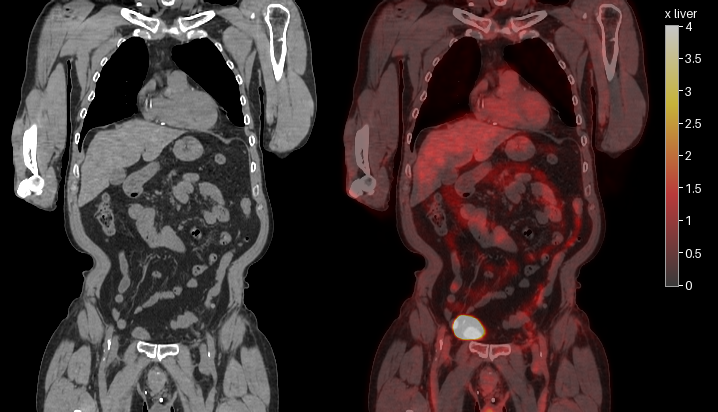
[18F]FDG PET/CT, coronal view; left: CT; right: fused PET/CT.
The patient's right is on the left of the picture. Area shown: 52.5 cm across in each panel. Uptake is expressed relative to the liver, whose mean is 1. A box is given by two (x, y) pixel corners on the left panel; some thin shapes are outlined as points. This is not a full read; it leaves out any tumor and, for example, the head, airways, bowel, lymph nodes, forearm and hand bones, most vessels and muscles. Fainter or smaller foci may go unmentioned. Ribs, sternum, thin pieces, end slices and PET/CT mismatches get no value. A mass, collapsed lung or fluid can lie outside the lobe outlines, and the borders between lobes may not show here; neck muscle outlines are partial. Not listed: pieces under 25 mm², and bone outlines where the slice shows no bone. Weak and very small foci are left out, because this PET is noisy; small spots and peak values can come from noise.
The plane lies in the front part of the trunk.
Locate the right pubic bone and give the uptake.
At (138, 342)-(155, 358); mean uptake 0.9 times the liver's.
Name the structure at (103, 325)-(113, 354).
Right external iliac or femoral artery.
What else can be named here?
Left humerus: (265, 3)-(289, 80); mean uptake 0.4 times the liver's
Right clavicle: (121, 9)-(159, 33); mean uptake 0.6 times the liver's
Stomach: (173, 136)-(202, 160) and (144, 161)-(159, 175); mean uptake 0.7 times the liver's
Gallbladder: (109, 167)-(125, 184); mean uptake 0.5 times the liver's
Right upper lobe: (97, 38)-(147, 87); mean uptake 0.2 times the liver's
Left ventricle: (187, 94)-(213, 124); mean uptake 0.9 times the liver's
Liver: (79, 120)-(183, 206); mean uptake on this slice 1.0 times the whole liver's mean
Left pubic bone: (157, 343)-(178, 360); mean uptake 0.9 times the liver's
Right ventricle: (158, 79)-(188, 127); mean uptake 1.1 times the liver's
Left femoral vein: (199, 343)-(207, 363)
Right femur: (73, 409)-(81, 411)
Left clavicle: (179, 10)-(213, 31); mean uptake 0.6 times the liver's
Right middle lobe: (82, 85)-(140, 129); mean uptake 0.2 times the liver's
Left external iliac or femoral artery: (206, 331)-(214, 358); mean uptake 0.9 times the liver's
Pulmonary artery: (168, 70)-(186, 81); mean uptake 1.0 times the liver's
Right iliopsoas: (89, 309)-(103, 342); mean uptake 0.4 times the liver's
Sternum: (170, 28)-(180, 34)
Right femoral vein: (110, 336)-(118, 354)
Left upper lobe: (173, 38)-(242, 125); mean uptake 0.2 times the liver's
Right lower lobe: (79, 129)-(87, 149)
Left ribs: (199, 31)-(207, 37) and (215, 43)-(222, 50) and (226, 60)-(233, 68) and (236, 75)-(242, 83) and (240, 97)-(244, 103) and (244, 114)-(248, 124) and (249, 135)-(254, 144) and (252, 161)-(254, 171) and (253, 185)-(257, 194)
Right humerus: (23, 123)-(43, 191); mean uptake 0.2 times the liver's
Urinary bladder: (132, 327)-(149, 339); peak over 4 x liver, where the scale ends
Pancreas: (168, 172)-(174, 176)
Myocardium: (177, 88)-(218, 129); mean uptake 0.7 times the liver's
Right ribs: (133, 29)-(136, 36) and (118, 38)-(125, 46) and (101, 57)-(107, 65) and (93, 72)-(99, 80) and (88, 91)-(94, 100) and (80, 108)-(86, 116) and (75, 133)-(79, 143) and (73, 164)-(78, 176)
Right atrium: (137, 81)-(159, 121); mean uptake 0.8 times the liver's
Left iliopsoas: (220, 315)-(239, 348); mean uptake 0.5 times the liver's
On PET there is increased uptake at (120, 315)-(153, 339), in or next to the urinary bladder (peak over 4 x liver, where the scale ends). The bladder's uptake reaches beyond its CT outline.